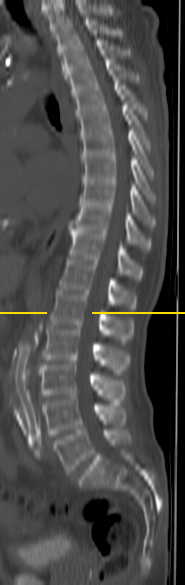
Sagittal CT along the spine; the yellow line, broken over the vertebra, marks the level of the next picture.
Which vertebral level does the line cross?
Level: L1.
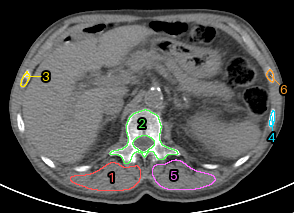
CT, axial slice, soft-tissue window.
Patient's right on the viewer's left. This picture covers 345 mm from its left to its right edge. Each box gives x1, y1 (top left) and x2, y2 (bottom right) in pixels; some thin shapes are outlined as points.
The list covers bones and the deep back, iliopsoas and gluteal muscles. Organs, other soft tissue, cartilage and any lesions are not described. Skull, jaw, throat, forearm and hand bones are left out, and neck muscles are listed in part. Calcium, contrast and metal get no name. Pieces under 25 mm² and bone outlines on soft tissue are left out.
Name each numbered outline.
1: right paraspinal muscles
2: L1
3: right rib 9
4: left rib 10
5: left paraspinal muscles
6: left rib 9
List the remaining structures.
Left rib 11: x1=235 y1=156 x2=248 y2=166
Left rib 12: x1=203 y1=165 x2=216 y2=168
Right rib 10: x1=17 y1=115 x2=23 y2=131
Right rib 11: x1=42 y1=158 x2=53 y2=167
Right rib 12: x1=76 y1=166 x2=89 y2=170